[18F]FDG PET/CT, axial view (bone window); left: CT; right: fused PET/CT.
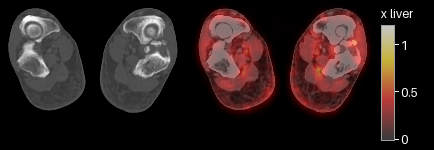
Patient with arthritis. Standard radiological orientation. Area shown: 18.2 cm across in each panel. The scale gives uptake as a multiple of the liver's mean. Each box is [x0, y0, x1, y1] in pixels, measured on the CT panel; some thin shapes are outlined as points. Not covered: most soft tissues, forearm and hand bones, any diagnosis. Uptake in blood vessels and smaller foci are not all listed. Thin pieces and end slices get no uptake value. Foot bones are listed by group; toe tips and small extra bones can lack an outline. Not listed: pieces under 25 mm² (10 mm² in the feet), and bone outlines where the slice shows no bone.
Ankle or foot level.
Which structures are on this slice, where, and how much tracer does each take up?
On this slice:
Left tarsal bones: [123, 15, 170, 78]; mean uptake 0.1 times the liver's
Right tarsal bones: [18, 15, 58, 77]; mean uptake 0.1 times the liver's